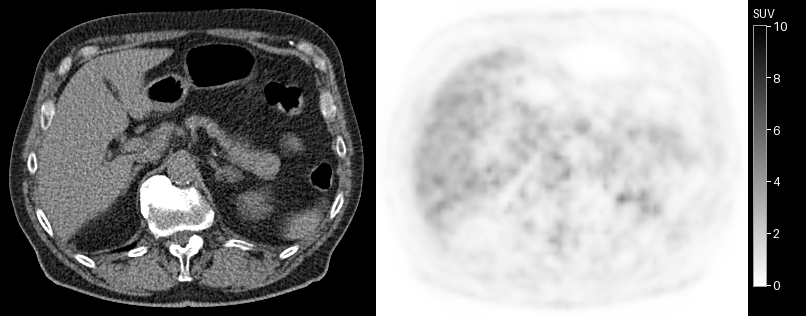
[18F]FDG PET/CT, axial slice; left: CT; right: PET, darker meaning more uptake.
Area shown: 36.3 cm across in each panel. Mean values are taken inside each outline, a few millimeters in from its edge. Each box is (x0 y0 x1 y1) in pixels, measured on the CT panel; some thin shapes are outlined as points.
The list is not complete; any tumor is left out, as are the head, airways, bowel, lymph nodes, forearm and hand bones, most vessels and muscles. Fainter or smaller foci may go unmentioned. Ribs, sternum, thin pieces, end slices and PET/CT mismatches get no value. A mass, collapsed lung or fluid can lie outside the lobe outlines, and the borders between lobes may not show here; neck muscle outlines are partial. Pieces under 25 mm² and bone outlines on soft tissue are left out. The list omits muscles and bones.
Abdominal level.
Left adrenal gland at (209 158 239 182). Right adrenal gland at (124 164 143 188). Left kidney at (241 192 269 217). Liver (38 49 172 239) and (143 127 169 150): SUVmean 2.3. Pancreas, outline 192,115 208,117 221,131 245,144 250,151 276,154 279,170 271,177 261,177 244,168 203,126 186,125 187,118, SUVmean 1.7. Spleen at (286 209 322 239). The stomach is at (146 43 255 111), SUVmean 0.2. Aorta, (167 152 195 182), SUVmean 2.4. Inferior vena cava at (135 151 160 162). The portal and splenic vein is at (123 138 145 151).